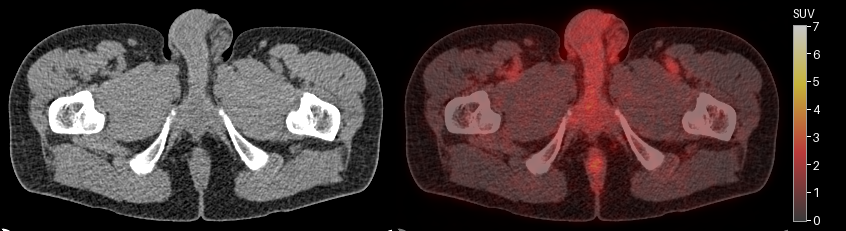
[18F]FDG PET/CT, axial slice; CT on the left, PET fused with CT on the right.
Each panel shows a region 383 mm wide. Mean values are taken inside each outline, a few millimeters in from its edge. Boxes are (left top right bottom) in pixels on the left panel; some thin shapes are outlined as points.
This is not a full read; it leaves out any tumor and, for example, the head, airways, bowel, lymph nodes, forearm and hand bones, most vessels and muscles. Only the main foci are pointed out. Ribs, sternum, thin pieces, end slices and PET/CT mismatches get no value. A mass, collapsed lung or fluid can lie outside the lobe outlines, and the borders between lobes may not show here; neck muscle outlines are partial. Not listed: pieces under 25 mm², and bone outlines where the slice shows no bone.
The slice passes through the pelvis.
Outlined structures:
Left gluteus maximus: (238 150 341 199); SUVmean 0.6
Right gluteus maximus: (48 146 169 200); SUVmean 0.6
Left inferior pubic (ischiopubic) ramus and ischium: outline 219,109 226,113 235,131 245,141 266,153 263,166 253,169 244,162; SUVmean 1.1
Right inferior pubic (ischiopubic) ramus and ischium: outline 172,110 174,115 154,165 147,172 133,171 130,161 158,139; SUVmean 1.0
Left femur: (287 93 340 140); SUVmean 0.9
Right femur: (48 91 103 134); SUVmean 0.8